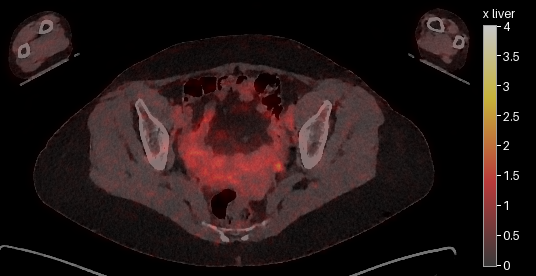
PET/CT with FDG, axial view; fused image.
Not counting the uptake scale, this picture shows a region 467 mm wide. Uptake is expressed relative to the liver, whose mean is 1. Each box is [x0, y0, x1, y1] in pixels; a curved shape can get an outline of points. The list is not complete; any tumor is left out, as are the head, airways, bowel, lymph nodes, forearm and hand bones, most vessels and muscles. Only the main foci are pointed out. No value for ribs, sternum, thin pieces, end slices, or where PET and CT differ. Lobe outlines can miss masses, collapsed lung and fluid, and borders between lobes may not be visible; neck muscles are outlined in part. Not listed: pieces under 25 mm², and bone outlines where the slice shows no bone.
The slice passes through the pelvis.
Right external iliac or femoral artery at [175, 105, 180, 111]. The left external iliac vein is at [284, 111, 291, 127]. The right external iliac vein is at [175, 112, 183, 127]. Left gluteus maximus, outline 370,155 374,168 365,181 313,207 288,227 273,227 276,214 293,194 310,183 348,171, about 0.2 x liver. Right gluteus maximus outline 95,160 121,174 179,195 208,234 195,233 168,214 98,184 92,174: about 0.2 x liver. The left gluteus medius is at [317, 97, 377, 176], about 0.2 x liver. Right gluteus medius, [92, 103, 132, 171], about 0.2 x liver. Left gluteus minimus, [323, 100, 349, 162], about 0.2 x liver. Right gluteus minimus [116, 100, 146, 164]: about 0.2 x liver. Left iliopsoas muscle [287, 82, 339, 127]: about 0.3 x liver. Right iliopsoas muscle [130, 85, 177, 128]: about 0.3 x liver. The left iliac bone and acetabulum are at [299, 101, 332, 169], about 0.3 x liver. The right iliac bone is at [135, 99, 169, 170], about 0.3 x liver. The sacrum is at [204, 223, 252, 241].